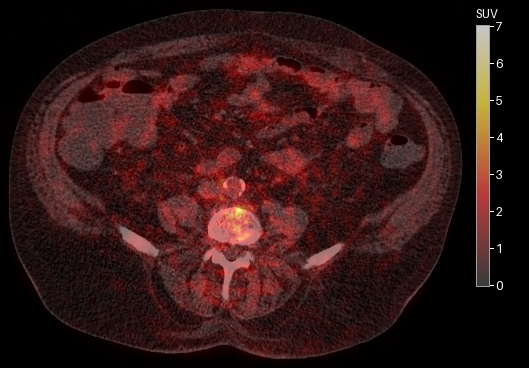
[18F]FDG PET/CT, axial slice; fused image.
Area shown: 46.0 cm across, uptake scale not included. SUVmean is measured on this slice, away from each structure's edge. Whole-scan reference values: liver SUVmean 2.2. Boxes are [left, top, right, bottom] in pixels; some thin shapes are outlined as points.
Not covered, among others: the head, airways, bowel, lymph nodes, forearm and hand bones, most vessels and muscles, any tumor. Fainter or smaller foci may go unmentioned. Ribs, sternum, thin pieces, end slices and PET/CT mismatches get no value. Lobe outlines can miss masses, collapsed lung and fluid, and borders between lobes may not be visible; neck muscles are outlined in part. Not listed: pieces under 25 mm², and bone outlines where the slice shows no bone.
Lower abdomen, at the iliac crests.
Aorta [224, 176, 244, 197]: SUVmean about 2.0, similar to the liver. The inferior vena cava is at [198, 181, 221, 197], SUVmean about 1.6, below the liver. Left deep back muscles, [235, 264, 297, 317], SUVmean about 1.2. Right deep back muscles, [161, 255, 221, 312], SUVmean about 1.1. Left psoas [264, 201, 304, 244]: SUVmean about 1.4. Right psoas [161, 196, 201, 229]: SUVmean about 1.3. Left ilium at outline 338,242 343,242 343,246 329,260 306,269 301,266 311,256. Right ilium: outline 118,225 146,239 157,248 157,255 142,252 125,241. The vertebrae (parts of two levels) are at [208, 207, 261, 244] and [202, 250, 212, 260] and outline 215,251 228,262 244,258 249,262 247,266 239,266 232,271 227,284 226,298 222,295 224,267 211,260 and [247, 253, 254, 260], SUVmean about 2.5.